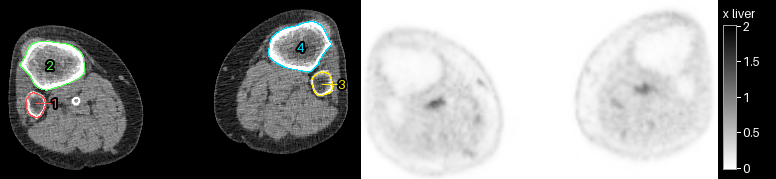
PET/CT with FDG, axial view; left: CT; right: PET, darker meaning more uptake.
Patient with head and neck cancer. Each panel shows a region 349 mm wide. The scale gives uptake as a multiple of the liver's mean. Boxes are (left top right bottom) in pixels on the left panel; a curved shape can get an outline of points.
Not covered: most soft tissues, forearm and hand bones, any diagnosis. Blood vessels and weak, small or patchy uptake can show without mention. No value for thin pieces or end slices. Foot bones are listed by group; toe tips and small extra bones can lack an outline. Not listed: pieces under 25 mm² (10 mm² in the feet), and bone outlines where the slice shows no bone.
The slice passes through the lower legs.
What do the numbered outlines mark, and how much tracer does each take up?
1: right fibula, mean uptake 0.1 times the liver's
2: right tibia, mean uptake 0.1 times the liver's
3: left fibula, mean uptake 0.1 times the liver's
4: left tibia, mean uptake 0.1 times the liver's